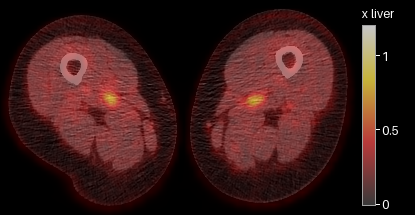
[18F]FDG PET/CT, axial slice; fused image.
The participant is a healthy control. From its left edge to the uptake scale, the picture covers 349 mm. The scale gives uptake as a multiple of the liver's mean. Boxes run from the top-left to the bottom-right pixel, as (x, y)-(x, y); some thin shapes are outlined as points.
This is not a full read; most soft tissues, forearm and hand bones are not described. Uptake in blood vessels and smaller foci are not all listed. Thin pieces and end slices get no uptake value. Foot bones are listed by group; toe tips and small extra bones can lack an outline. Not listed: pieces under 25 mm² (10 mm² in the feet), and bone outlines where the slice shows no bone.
Thigh level.
The left femur is at (275, 45)-(302, 78), mean uptake 0.2 times the liver's. Right femur, (60, 52)-(87, 84), mean uptake 0.2 times the liver's.